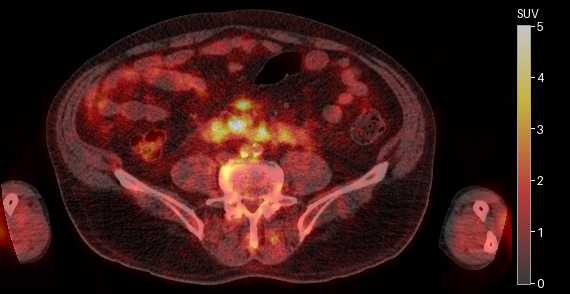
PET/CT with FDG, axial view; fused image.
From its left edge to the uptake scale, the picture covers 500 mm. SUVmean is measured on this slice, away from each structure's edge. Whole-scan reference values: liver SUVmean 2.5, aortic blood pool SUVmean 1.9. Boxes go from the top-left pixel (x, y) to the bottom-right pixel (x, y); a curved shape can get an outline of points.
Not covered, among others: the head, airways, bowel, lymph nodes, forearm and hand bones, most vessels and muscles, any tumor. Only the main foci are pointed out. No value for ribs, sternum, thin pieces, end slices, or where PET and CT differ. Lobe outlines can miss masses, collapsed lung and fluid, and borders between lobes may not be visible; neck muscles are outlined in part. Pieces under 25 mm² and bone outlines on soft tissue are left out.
Level of the iliac crests.
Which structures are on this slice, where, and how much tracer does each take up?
Left common iliac artery: (252, 144) to (263, 155). Right common iliac artery: (240, 145) to (251, 157). Left deep back muscles (260, 221) to (294, 261): SUVmean 1.6. Right deep back muscles (208, 218) to (247, 263): SUVmean 1.1. The left gluteus medius is at (317, 187) to (376, 226), SUVmean 0.7. The right gluteus medius is at (129, 193) to (179, 223), SUVmean 0.7. Left psoas, (283, 151) to (328, 192), SUVmean 1.1. The right psoas is at (172, 154) to (216, 192), SUVmean 1.2. Right iliacus: (161, 188) to (180, 198). Left ilium, outline (380, 162) (387, 162) (382, 180) (331, 201) (317, 214) (310, 230) (300, 241) (298, 219) (309, 205) (353, 184), SUVmean 1.3. The right ilium is at outline (115, 168) (122, 168) (147, 187) (193, 210) (203, 225) (202, 238) (200, 240) (162, 201) (123, 186) (115, 175), SUVmean 1.4. The vertebrae (parts of two levels) are at outline (229, 161) (231, 167) (262, 164) (274, 168) (277, 165) (282, 171) (279, 192) (296, 199) (273, 212) (266, 209) (260, 213) (256, 221) (256, 246) (249, 243) (251, 221) (242, 210) (228, 217) (222, 206) (206, 203) (224, 195) (218, 179) (221, 168) and (263, 211) to (270, 217), SUVmean 1.9.
Further areas of uptake in the abdomen or pelvis: (229, 119) to (244, 130) and (239, 101) to (248, 107); highest among them: peak above SUV 5, the top of the scale.